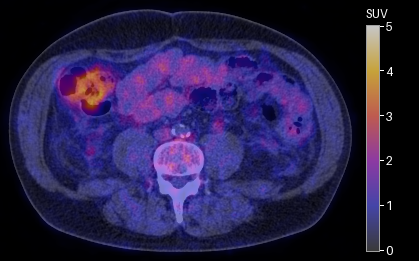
[18F]FDG PET/CT, axial view; PET fused with CT.
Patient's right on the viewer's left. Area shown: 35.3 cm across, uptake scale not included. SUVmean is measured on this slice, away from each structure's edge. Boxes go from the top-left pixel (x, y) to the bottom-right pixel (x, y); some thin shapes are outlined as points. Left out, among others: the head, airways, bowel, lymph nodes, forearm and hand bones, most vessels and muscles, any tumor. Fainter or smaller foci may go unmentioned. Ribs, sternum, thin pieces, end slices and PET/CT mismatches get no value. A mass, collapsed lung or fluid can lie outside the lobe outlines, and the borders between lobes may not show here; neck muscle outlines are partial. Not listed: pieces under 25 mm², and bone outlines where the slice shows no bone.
Abdomen.
| Structure | Location | Uptake |
|---|---|---|
| aorta | (176, 125) to (186, 133) | - |
| inferior vena cava | (156, 128) to (171, 139) | - |
| left deep back muscles | (187, 188) to (249, 233) | SUVmean 0.8 |
| right deep back muscles | (105, 190) to (172, 232) | SUVmean 0.8 |
| left psoas | (202, 133) to (241, 175) | SUVmean 1.0 |
| right psoas | (113, 128) to (152, 173) | SUVmean 0.9 |
| vertebra | (153, 140) to (203, 175) and outline (158, 177) (176, 190) (197, 180) (197, 192) (185, 196) (181, 204) (180, 221) (176, 220) (172, 196) (159, 189) | SUVmean 1.7 |